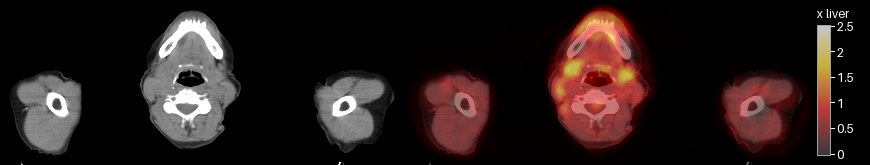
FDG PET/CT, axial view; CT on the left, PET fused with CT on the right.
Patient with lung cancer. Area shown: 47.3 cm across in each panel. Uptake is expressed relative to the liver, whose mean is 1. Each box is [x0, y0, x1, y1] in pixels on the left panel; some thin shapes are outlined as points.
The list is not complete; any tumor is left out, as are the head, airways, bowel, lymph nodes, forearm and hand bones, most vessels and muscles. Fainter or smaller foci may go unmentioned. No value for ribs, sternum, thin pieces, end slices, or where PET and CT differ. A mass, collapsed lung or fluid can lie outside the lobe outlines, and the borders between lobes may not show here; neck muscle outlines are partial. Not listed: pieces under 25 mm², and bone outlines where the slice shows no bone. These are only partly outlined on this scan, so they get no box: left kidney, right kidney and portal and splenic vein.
Level of the middle cervical spine.
Structures:
- Left humerus: [333, 96, 356, 116]; about 0.4 x liver
- Right humerus: [47, 93, 67, 116]; about 0.4 x liver
- Cervical vertebrae (parts of two levels): [167, 90, 209, 126] and [164, 102, 173, 110]
There is a focus of increased uptake at the level of the middle of the neck, right of the midline, in front of the spine (up to 2.0 x liver), at [156, 60, 174, 76]. A focus of increased uptake lies at the level of the middle of the neck, left of the midline, in front of the spine, at [210, 68, 225, 81]; up to 1.8 x liver. There is a focus of increased uptake at the level of the middle of the neck, over 4 cm in front of the spine, near the midline (up to 1.6 x liver), at [170, 16, 189, 32]. A focus of increased uptake lies at the level of the middle of the neck, over 4 cm in front of the spine, at [199, 33, 206, 41]; up to 1.6 x liver. There is a focus of increased uptake at the level of the middle of the neck, far right of the midline (up to 1.6 x liver), at [149, 85, 155, 95].